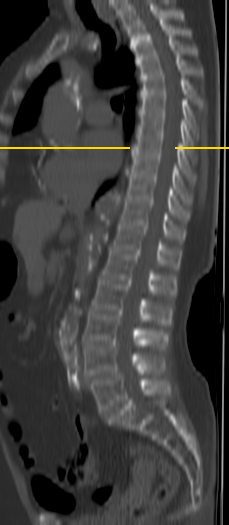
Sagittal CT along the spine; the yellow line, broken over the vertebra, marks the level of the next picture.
The line runs through the body of T8.
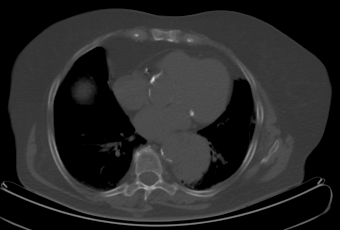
Axial CT, bone window.
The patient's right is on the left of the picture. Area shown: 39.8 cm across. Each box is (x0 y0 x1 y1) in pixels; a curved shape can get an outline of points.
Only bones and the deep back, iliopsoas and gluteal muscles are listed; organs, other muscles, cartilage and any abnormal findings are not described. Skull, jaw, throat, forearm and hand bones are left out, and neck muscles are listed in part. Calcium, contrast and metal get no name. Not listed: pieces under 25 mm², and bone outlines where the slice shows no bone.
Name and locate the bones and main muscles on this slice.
| Structure | Location |
|---|---|
| part of T7 | (144 190 151 199) |
| T8 vertebra | outline 146,148 157,156 161,167 160,177 174,188 174,193 170,194 161,188 138,188 130,196 124,194 137,177 136,155 |
| left 5th rib | (239 63 255 88) |
| left 6th rib | (257 103 262 124) |
| left 7th rib | (240 142 256 172) |
| left 8th rib | (173 182 214 196) |
| right 5th rib | (73 43 94 59) |
| right 6th rib | (48 80 58 108) |
| right 7th rib | outline 49,136 52,136 56,152 70,183 62,175 53,158 49,144 |
| right 8th rib | (103 183 129 196) |
| sternum | (151 29 176 41) |
| left scapula | (261 141 278 163) |
| left deep back muscles | (151 192 188 204) |
| right deep back muscles | (113 192 142 206) |